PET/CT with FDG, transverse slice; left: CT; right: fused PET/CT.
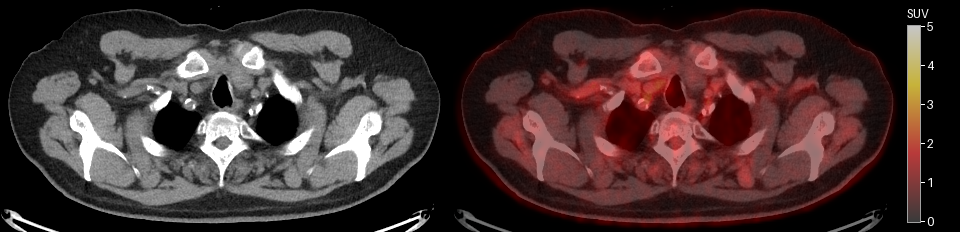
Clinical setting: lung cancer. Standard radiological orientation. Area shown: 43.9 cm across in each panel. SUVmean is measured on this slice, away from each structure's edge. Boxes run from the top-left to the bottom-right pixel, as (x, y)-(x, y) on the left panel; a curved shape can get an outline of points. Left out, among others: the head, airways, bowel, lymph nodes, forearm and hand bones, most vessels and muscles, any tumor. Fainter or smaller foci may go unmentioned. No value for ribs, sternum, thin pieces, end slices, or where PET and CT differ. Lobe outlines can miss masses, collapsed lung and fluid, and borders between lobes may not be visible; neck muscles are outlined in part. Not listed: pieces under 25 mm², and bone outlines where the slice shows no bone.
The slice passes through the thoracic inlet.
Anatomy and uptake:
Left upper lobe: (257, 96)-(294, 143); SUVmean about 0.9
Right upper lobe: (155, 104)-(196, 148); SUVmean about 0.8
Left thyroid lobe: (225, 64)-(252, 88); SUVmean about 1.0
Right thyroid lobe: (210, 66)-(224, 79)
Left deep back muscles: (228, 154)-(261, 184); SUVmean about 0.9
Right deep back muscles: (182, 155)-(217, 185); SUVmean about 1.0
Left clavicle: (242, 47)-(267, 68); SUVmean about 1.3
Right clavicle: (173, 52)-(208, 76); SUVmean about 1.5
Left scapula: outline (370, 111) (379, 115) (381, 124) (379, 131) (368, 138) (370, 157) (363, 177) (357, 179) (355, 153) (351, 150) (332, 152) (351, 136) (361, 118); SUVmean about 0.8
Right scapula: outline (77, 110) (87, 115) (100, 136) (119, 153) (97, 149) (91, 158) (88, 179) (84, 176) (79, 154) (82, 136) (72, 129) (69, 122); SUVmean about 0.9
Vertebrae (parts of two levels): (209, 112)-(240, 124) and (200, 122)-(249, 176); SUVmean about 1.2
Right ribs: (151, 92)-(169, 111) and (143, 138)-(164, 155)
Left ribs: (276, 80)-(300, 104) and (241, 124)-(259, 139) and (283, 131)-(310, 154)